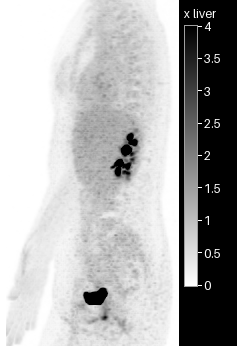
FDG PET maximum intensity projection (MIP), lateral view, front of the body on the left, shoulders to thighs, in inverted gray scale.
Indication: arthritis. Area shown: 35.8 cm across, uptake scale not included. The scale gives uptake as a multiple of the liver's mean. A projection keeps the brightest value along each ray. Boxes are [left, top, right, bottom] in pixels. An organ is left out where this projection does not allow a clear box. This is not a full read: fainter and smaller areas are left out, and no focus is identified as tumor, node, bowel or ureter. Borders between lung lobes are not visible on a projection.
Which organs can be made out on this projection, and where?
Heart [73, 59, 124, 115]: peak uptake 1.8 times the liver's mean. Liver [67, 101, 143, 199]: projected value about 1.2 x the liver's mean. The urinary bladder is at [77, 286, 107, 309], peak over 4 x liver, where the scale ends. Kidney region, [107, 121, 142, 184], peak over 4 x liver, where the scale ends.
Further increased uptake at [100, 308, 107, 320] (peak uptake 3.8 times the liver's mean) lies outside the named organs, though on this projection it may overlap them.